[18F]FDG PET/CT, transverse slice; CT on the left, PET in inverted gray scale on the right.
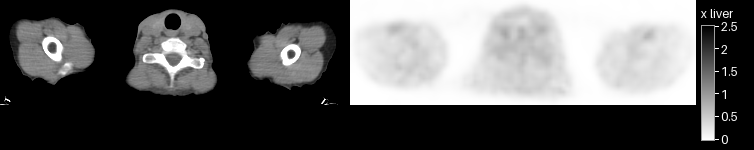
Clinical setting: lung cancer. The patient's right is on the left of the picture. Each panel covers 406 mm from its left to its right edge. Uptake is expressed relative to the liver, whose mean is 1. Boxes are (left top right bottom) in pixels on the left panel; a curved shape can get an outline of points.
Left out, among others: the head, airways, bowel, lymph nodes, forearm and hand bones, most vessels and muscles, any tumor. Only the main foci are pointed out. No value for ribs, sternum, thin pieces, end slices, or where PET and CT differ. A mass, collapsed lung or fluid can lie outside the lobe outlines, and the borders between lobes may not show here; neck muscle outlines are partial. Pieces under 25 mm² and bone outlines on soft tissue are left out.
Level of the thoracic inlet.
| Structure | Location | Uptake |
|---|---|---|
| left thyroid lobe | (182 21 189 31) | - |
| right thyroid lobe | (156 20 162 30) | - |
| left deep back muscles | (177 71 193 86) | - |
| right deep back muscles | (147 66 165 84) | mean uptake 0.5 times the liver's |
| left humerus | (281 44 300 64) | mean uptake 0.4 times the liver's |
| right humerus | (43 36 61 60) | mean uptake 0.4 times the liver's |
| vertebrae (parts of two levels) | (161 39 185 51) and (143 54 202 69) | - |